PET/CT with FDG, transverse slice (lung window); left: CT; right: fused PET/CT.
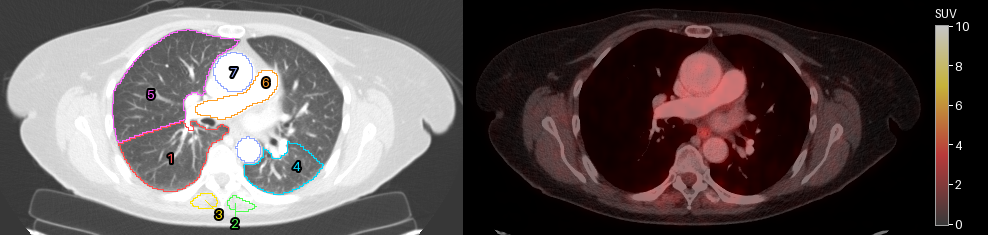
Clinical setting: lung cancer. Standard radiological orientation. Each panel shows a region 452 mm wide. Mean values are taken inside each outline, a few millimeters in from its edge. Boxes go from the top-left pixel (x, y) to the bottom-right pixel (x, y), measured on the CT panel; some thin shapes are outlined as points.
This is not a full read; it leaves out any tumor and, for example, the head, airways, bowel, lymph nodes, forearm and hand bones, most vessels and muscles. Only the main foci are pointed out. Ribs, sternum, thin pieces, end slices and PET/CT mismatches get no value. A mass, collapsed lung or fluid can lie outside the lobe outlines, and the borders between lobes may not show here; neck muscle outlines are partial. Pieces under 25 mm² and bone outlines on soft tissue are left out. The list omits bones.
Thoracic level.
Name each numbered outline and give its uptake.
1: lower lobe of the right lung, mean SUV 0.7
2: left paraspinal muscles, mean SUV 1.2
3: right paraspinal muscles, mean SUV 1.5
4: lower lobe of the left lung, mean SUV 0.9
5: upper lobe of the right lung, mean SUV 0.5
6: pulmonary artery, mean SUV 2.4
7: aorta, mean SUV 2.2
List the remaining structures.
Upper lobe of the left lung: (247, 35) to (343, 163); mean SUV 0.6